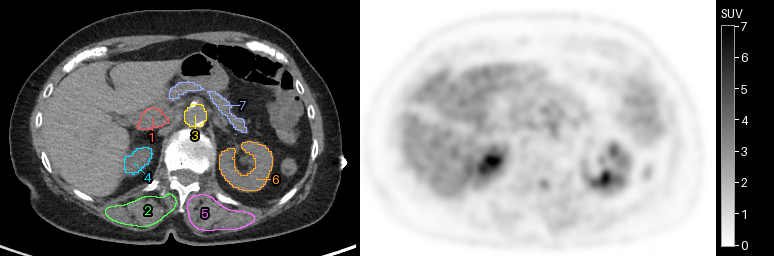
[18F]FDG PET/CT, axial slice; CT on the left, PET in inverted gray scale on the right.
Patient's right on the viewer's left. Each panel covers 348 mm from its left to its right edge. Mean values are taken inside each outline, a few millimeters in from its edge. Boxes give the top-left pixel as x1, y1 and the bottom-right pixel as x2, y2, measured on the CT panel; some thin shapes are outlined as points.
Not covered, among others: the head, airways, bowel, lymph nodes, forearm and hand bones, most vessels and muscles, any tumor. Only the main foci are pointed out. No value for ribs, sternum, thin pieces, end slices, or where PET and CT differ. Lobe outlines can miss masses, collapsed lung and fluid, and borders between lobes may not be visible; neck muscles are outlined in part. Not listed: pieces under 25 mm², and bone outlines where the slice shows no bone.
Abdominal level.
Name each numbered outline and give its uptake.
1: inferior vena cava, SUVmean about 1.9
2: right deep back muscles, SUVmean about 0.9
3: aorta, SUVmean about 2.3
4: right kidney, SUVmean about 5.1
5: left deep back muscles, SUVmean about 1.3
6: left kidney, SUVmean about 3.1
7: pancreas, SUVmean about 1.4
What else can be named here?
Left adrenal gland: x1=213 y1=118 x2=228 y2=132
Liver: x1=42 y1=59 x2=181 y2=195; SUVmean about 2.4
Stomach: x1=179 y1=50 x2=228 y2=90; SUVmean about 0.6
Vertebrae (parts of two levels): x1=185 y1=131 x2=200 y2=137 and x1=165 y1=144 x2=208 y2=173 and x1=170 y1=180 x2=198 y2=206
Right ribs: x1=64 y1=61 x2=74 y2=70 and x1=44 y1=84 x2=51 y2=97 and x1=36 y1=114 x2=40 y2=126 and x1=42 y1=153 x2=50 y2=172 and x1=146 y1=180 x2=158 y2=189 and x1=75 y1=191 x2=91 y2=200
Left ribs: x1=296 y1=81 x2=303 y2=93 and x1=308 y1=107 x2=313 y2=118 and x1=312 y1=142 x2=317 y2=159 and x1=280 y1=190 x2=295 y2=203 and x1=216 y1=194 x2=235 y2=203
On PET there is increased uptake at x1=232 y1=171 x2=255 y2=186 and x1=252 y1=148 x2=255 y2=154, in or next to the left kidney (highest among them: peak SUV 6.7 in this picture). Increased uptake in or close to the right kidney lies at x1=117 y1=150 x2=142 y2=176; peak over SUV 7, where the scale ends.